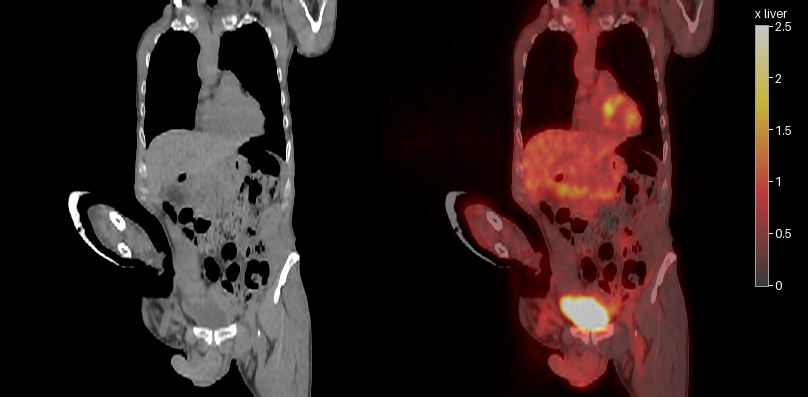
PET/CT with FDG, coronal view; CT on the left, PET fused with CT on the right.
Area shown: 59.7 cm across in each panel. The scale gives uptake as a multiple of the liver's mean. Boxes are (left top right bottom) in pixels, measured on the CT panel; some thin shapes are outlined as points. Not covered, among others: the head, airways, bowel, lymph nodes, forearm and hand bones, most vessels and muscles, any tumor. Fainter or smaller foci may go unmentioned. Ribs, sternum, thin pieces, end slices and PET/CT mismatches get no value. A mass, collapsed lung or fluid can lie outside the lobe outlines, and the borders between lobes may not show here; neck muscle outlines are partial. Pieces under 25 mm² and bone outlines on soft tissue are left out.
The plane lies in the front part of the trunk.
Urinary bladder: (200 322 224 327). Gallbladder at (158 191 163 196). Liver (146 131 239 196): mean uptake on this slice 0.9 times the whole liver's mean. Left lower lobe, (255 106 285 158), mean uptake 0.2 times the liver's. Right lower lobe at (145 134 152 143). Right middle lobe, (144 78 197 133), mean uptake 0.2 times the liver's. Left upper lobe, (220 22 280 121), mean uptake 0.2 times the liver's. Right upper lobe, (148 31 199 87), mean uptake 0.2 times the liver's. Pancreas, (195 169 230 190), mean uptake 0.8 times the liver's. Stomach, (225 156 249 202), mean uptake 0.9 times the liver's. The right thyroid lobe is at (201 0 204 2). The myocardium is at outline 242,94 243,97 254,97 260,103 265,121 262,133 259,133 258,137 240,137 239,133 235,133 229,127 229,103 235,97 241,97, mean uptake 1.4 times the liver's. Right atrium, (195 88 209 121), mean uptake 0.6 times the liver's. Left ventricle, (235 103 260 133), mean uptake 1.0 times the liver's. Right ventricle (204 84 241 137): mean uptake 0.7 times the liver's. Aorta (198 38 220 83): mean uptake 0.6 times the liver's. The left external iliac or femoral artery is at (248 300 257 312). Left femoral artery: (258 331 264 343). The right external iliac or femoral artery is at (161 313 170 333). The left external iliac or femoral vein is at (245 309 257 340). The pulmonary artery is at (221 72 239 87), mean uptake 0.6 times the liver's. The left gluteus medius is at (290 284 303 308). The left gluteus minimus is at (284 272 294 305). Left iliopsoas (258 275 280 340): mean uptake 0.3 times the liver's. Left ilium at outline 291,253 296,253 298,258 286,272 286,280 280,284 279,296 275,302 275,291 279,287 284,266. Left pubic bone (215 325 235 343): mean uptake 0.8 times the liver's. The right pubic bone is at (193 328 211 343), mean uptake 0.8 times the liver's. Left clavicle: (223 16 235 27). Right clavicle at (186 16 197 27) and (175 0 180 5). Left humerus (299 0 326 33): mean uptake 0.3 times the liver's. Right ribs at (172 22 179 27) and (155 34 158 43) and (146 53 149 65) and (142 81 144 93) and (141 103 144 115) and (139 128 144 143) and (139 163 144 168). Left ribs at (242 16 255 24) and (266 28 270 37) and (272 47 276 55) and (277 69 280 80) and (281 94 284 105) and (283 116 287 127) and (286 141 289 162) and (286 181 289 187).
Increased uptake in or close to the urinary bladder lies at (185 297 230 330); peak above 2.5 times the liver's mean, the top of the scale.